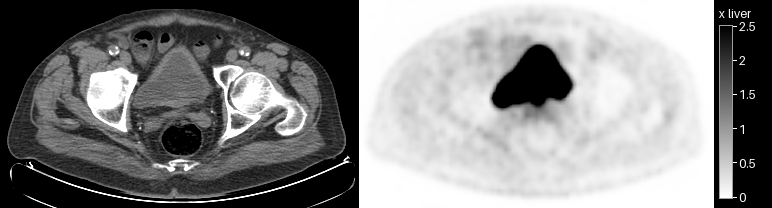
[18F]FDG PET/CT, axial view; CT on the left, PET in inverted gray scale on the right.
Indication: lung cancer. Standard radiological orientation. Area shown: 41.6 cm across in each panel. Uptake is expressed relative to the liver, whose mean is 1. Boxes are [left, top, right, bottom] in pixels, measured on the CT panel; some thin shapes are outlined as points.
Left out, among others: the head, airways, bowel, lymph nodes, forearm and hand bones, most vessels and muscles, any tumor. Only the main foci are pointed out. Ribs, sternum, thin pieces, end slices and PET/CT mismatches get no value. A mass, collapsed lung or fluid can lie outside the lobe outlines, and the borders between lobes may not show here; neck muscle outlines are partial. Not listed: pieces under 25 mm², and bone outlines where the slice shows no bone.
Pelvic level.
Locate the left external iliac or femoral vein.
At [226, 50, 237, 62].
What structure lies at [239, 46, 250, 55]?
Left femoral artery.
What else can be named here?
Left gluteus maximus: [198, 133, 318, 177]; mean uptake 0.3 times the liver's
Right gluteus minimus: [62, 74, 95, 122]; mean uptake 0.4 times the liver's
Right external iliac or femoral vein: [119, 51, 130, 65]
Left femur: [231, 72, 305, 134]; mean uptake 0.1 times the liver's
Urinary bladder: [135, 47, 211, 107]; peak above 2.5 times the liver's mean, the top of the scale
Right gluteus maximus: outline 43,127 112,146 146,163 156,173 153,177 137,177 56,152 40,141 39,135; mean uptake 0.3 times the liver's
Right iliopsoas: [78, 47, 114, 69]; mean uptake 0.4 times the liver's
Left hip bone around the acetabulum: [214, 66, 259, 142]; mean uptake 0.2 times the liver's
Sacrum: [153, 160, 198, 171]
Right femur: [95, 80, 119, 100]
Right ilium and acetabulum: [88, 69, 136, 131]; mean uptake 0.3 times the liver's
Right external iliac or femoral artery: [108, 45, 117, 55]
Right gluteus medius: [35, 76, 67, 127]; mean uptake 0.4 times the liver's
Left iliopsoas: [249, 52, 278, 72]; mean uptake 0.3 times the liver's